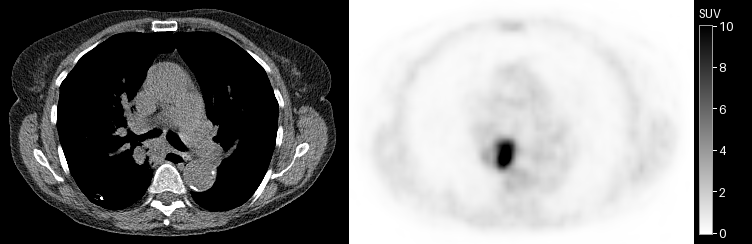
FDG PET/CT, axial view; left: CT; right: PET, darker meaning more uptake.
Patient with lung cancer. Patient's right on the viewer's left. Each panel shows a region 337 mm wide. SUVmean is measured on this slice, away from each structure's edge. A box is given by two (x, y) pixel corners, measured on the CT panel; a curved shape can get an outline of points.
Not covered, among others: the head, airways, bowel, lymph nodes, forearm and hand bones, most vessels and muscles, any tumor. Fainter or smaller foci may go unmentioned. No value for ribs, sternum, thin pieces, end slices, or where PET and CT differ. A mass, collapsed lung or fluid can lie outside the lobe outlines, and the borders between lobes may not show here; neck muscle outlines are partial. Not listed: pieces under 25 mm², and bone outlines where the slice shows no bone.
Chest.
Left lower lobe: (192, 188)-(228, 210). Right lower lobe (87, 169)-(150, 208): SUVmean 0.6. The left upper lobe is at (172, 32)-(277, 208), SUVmean 0.4. Right upper lobe, (57, 32)-(173, 196), SUVmean 0.3. Aorta, (146, 63)-(186, 99) and (183, 160)-(214, 191), SUVmean 1.4. The pulmonary artery is at (163, 94)-(217, 157), SUVmean 1.4. The left deep back muscles are at (172, 211)-(203, 225), SUVmean 1.3. The right deep back muscles are at (135, 209)-(162, 223), SUVmean 1.2. The left scapula is at (272, 143)-(308, 177). Right scapula at (34, 150)-(62, 180). The sternum is at (152, 21)-(177, 31). The vertebra is at (152, 164)-(183, 193) and (151, 201)-(183, 214), SUVmean 2.4. The right ribs are at (74, 44)-(96, 62) and (57, 72)-(66, 85) and (50, 106)-(56, 123) and (58, 148)-(68, 173). Left ribs: (249, 52)-(270, 71) and (275, 91)-(283, 106) and (277, 127)-(282, 147) and (251, 171)-(270, 203).
Focal uptake in the chest, near the midline, next to the spine, at (133, 135)-(171, 173): peak above SUV 10, the top of the scale.